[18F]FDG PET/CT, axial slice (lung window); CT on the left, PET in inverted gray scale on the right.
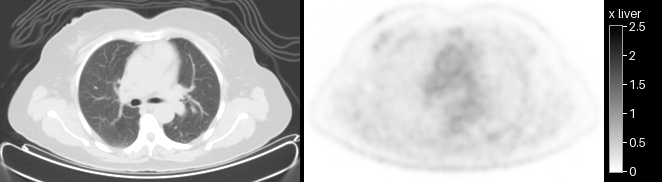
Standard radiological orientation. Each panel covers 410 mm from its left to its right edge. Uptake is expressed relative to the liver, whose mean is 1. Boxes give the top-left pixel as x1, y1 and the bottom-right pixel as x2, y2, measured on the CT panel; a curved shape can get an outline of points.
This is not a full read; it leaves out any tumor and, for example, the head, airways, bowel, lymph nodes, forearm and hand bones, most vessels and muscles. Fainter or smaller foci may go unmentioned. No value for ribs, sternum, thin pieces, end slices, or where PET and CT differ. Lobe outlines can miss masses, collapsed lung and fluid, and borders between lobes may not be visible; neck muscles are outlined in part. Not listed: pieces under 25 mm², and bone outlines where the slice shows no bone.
Thoracic level.
| Structure | Location | Uptake |
|---|---|---|
| left lower lobe | x1=162 y1=118 x2=200 y2=142 | - |
| right lower lobe | x1=101 y1=108 x2=139 y2=147 | - |
| left upper lobe | x1=169 y1=38 x2=220 y2=133 | mean uptake 0.3 times the liver's |
| right upper lobe | x1=78 y1=40 x2=138 y2=137 | mean uptake 0.3 times the liver's |
| aorta | x1=128 y1=57 x2=152 y2=78 and x1=154 y1=103 x2=173 y2=123 | mean uptake 0.7 times the liver's |
| pulmonary artery | outline 159,47 165,48 168,52 169,62 164,75 168,87 178,98 181,105 179,109 170,105 155,90 140,96 123,98 123,95 134,85 152,74 154,51 | mean uptake 0.7 times the liver's |
| left deep back muscles | x1=154 y1=146 x2=171 y2=156 | - |
| right deep back muscles | x1=131 y1=146 x2=147 y2=157 | - |
| left scapula | x1=206 y1=113 x2=247 y2=149 | - |
| right scapula | x1=48 y1=110 x2=88 y2=145 | - |
| sternum | x1=139 y1=32 x2=160 y2=40 | - |
| vertebrae (parts of two levels) | outline 146,115 150,115 156,121 159,128 158,137 168,144 170,149 159,143 153,145 145,143 134,151 143,139 141,119 and x1=149 y1=145 x2=152 y2=154 | - |
| right ribs | x1=76 y1=41 x2=104 y2=84 and x1=79 y1=114 x2=90 y2=133 and x1=124 y1=133 x2=141 y2=151 and x1=96 y1=143 x2=111 y2=151 | - |
| left ribs | x1=206 y1=55 x2=221 y2=83 and x1=217 y1=102 x2=223 y2=119 and x1=203 y1=129 x2=212 y2=139 and outline 161,130 163,134 171,141 190,146 187,148 177,148 170,145 160,136 | - |